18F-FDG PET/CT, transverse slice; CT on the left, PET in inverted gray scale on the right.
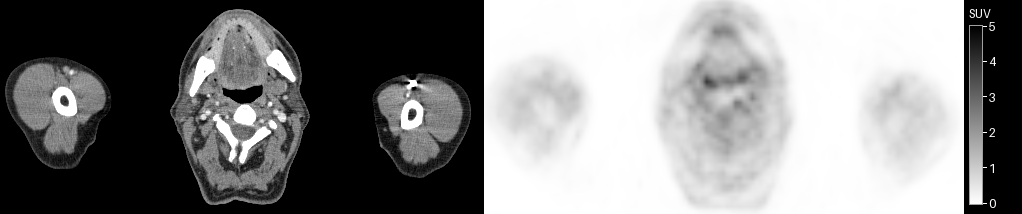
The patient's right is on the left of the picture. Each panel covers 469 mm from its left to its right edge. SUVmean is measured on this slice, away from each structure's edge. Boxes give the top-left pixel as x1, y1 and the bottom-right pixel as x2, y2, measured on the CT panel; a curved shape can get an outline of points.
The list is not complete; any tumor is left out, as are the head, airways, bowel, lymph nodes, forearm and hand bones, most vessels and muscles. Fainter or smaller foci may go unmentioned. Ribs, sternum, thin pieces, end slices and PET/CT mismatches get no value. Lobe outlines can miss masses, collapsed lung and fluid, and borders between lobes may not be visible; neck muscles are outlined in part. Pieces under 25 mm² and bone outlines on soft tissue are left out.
Level of the upper cervical spine.
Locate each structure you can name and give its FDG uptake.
[{"structure": "left humerus", "location": "x1=401 y1=100 x2=422 y2=129", "uptake": "SUVmean 0.7"}, {"structure": "right humerus", "location": "x1=52 y1=87 x2=76 y2=116", "uptake": "SUVmean 0.8"}, {"structure": "cervical vertebra", "location": "x1=234 y1=105 x2=254 y2=124 and x1=214 y1=114 x2=237 y2=147 and x1=269 y1=121 x2=276 y2=127 and outline 261,128 270,132 248,148 245,160 241,163 240,154 243,150 241,144 248,141 and x1=229 y1=150 x2=234 y2=160"}]
A focus of increased uptake lies at the level of the upper neck, right of the midline, in front of the spine, at x1=219 y1=76 x2=232 y2=87; peak SUV 3.8 in this picture. There is a focus of increased uptake at the level of the upper neck, left of the midline, in front of the spine (peak SUV 3.1 in this picture), at x1=254 y1=74 x2=262 y2=81.